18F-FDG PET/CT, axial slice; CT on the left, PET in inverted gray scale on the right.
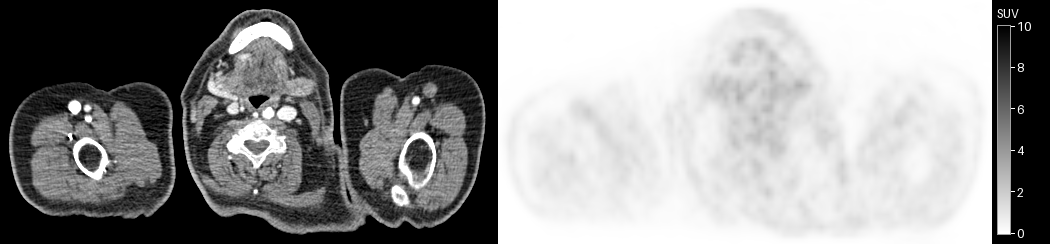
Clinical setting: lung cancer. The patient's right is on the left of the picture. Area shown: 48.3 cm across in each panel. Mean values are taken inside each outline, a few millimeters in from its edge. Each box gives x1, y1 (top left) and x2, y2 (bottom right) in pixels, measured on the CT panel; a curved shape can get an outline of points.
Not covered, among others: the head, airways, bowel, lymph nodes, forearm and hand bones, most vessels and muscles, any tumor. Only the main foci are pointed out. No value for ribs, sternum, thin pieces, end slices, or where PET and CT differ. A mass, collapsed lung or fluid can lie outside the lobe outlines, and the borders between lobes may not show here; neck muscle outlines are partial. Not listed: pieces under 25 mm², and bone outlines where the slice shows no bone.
Level of the middle cervical spine.
Left humerus x1=398 y1=132 x2=435 y2=188: SUVmean 0.5. The right humerus is at x1=73 y1=137 x2=109 y2=180, SUVmean 0.7. Left scapula at x1=391 y1=185 x2=408 y2=205. The cervical vertebra is at x1=227 y1=125 x2=286 y2=168, SUVmean 2.0.